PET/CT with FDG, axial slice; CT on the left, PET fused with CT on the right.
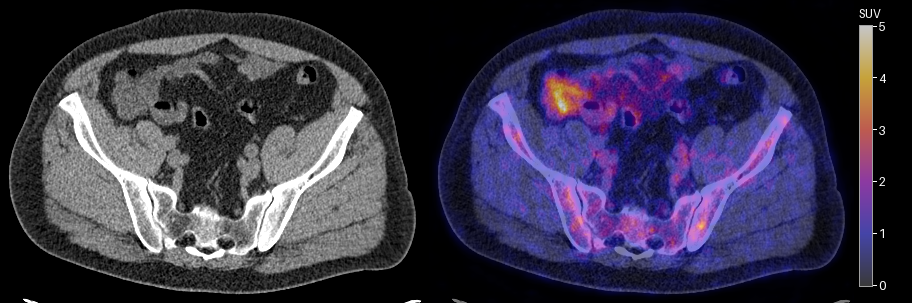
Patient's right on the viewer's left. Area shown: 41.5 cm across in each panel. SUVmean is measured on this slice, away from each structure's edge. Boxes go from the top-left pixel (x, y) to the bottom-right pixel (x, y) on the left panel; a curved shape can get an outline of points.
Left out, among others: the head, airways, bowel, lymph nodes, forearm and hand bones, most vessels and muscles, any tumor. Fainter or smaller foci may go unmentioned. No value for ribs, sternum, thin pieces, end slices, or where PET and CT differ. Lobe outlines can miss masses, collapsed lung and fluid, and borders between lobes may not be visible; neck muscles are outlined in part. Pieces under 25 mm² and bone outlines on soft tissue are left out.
The slice passes through the pelvis.
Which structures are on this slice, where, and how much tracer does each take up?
[{"structure": "left iliac artery", "location": "(245, 144) to (257, 155)"}, {"structure": "right iliac artery", "location": "(164, 136) to (175, 149)"}, {"structure": "left iliac vein", "location": "(244, 158) to (260, 178)", "uptake": "SUVmean 1.7"}, {"structure": "right iliac vein", "location": "(167, 150) to (181, 167)"}, {"structure": "left deep back muscles", "location": "(221, 256) to (240, 266)"}, {"structure": "right deep back muscles", "location": "(167, 247) to (198, 264)", "uptake": "SUVmean 0.6"}, {"structure": "left gluteus maximus", "location": "(264, 222) to (380, 271)", "uptake": "SUVmean 0.6"}, {"structure": "right gluteus maximus", "location": "outline (48, 202) (94, 229) (132, 242) (140, 249) (140, 257) (124, 260) (73, 240) (48, 217) (45, 211)", "uptake": "SUVmean 0.6"}, {"structure": "left gluteus medius", "location": "(290, 138) to (383, 235)", "uptake": "SUVmean 0.7"}, {"structure": "right gluteus medius", "location": "(42, 133) to (127, 226)", "uptake": "SUVmean 0.8"}, {"structure": "left gluteus minimus", "location": "outline (358, 122) (366, 127) (367, 138) (354, 169) (321, 191) (310, 192) (315, 182) (338, 166)", "uptake": "SUVmean 0.9"}, {"structure": "right gluteus minimus", "location": "outline (61, 115) (69, 121) (73, 137) (109, 178) (94, 172) (67, 151) (59, 137) (58, 118)", "uptake": "SUVmean 0.9"}, {"structure": "left iliopsoas", "location": "(259, 105) to (346, 181)", "uptake": "SUVmean 0.9"}, {"structure": "right iliopsoas", "location": "(87, 104) to (163, 174)", "uptake": "SUVmean 0.8"}, {"structure": "left ilium", "location": "outline (352, 107) (361, 113) (361, 118) (352, 128) (343, 157) (337, 166) (298, 196) (277, 240) (270, 248) (261, 251) (259, 232) (271, 203) (273, 188) (303, 173) (321, 155) (328, 141) (344, 126)", "uptake": "SUVmean 1.7"}, {"structure": "right ilium", "location": "outline (71, 93) (77, 93) (80, 98) (93, 134) (104, 151) (122, 167) (146, 179) (150, 214) (160, 232) (158, 251) (148, 249) (136, 234) (121, 182) (79, 143) (73, 118) (59, 104)", "uptake": "SUVmean 1.6"}, {"structure": "sacrum", "location": "(148, 184) to (270, 260)", "uptake": "SUVmean 1.7"}]
There is also increased uptake at (125, 88) to (137, 111) (peak above SUV 5, the top of the scale), outside the named organs.